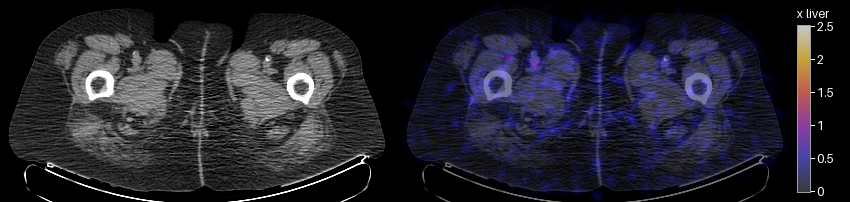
PET/CT with FDG, axial view; CT on the left, PET fused with CT on the right.
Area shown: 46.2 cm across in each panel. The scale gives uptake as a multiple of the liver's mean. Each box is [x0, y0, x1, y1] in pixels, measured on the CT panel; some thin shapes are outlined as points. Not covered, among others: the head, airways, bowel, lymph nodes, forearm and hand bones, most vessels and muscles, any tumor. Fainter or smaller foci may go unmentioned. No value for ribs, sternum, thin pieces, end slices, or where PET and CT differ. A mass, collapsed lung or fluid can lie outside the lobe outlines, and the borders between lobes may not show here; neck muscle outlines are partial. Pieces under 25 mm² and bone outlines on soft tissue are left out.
Upper thighs.
[{"structure": "left gluteus maximus", "location": "[264, 118, 327, 167]", "uptake": "about 0.1 x liver"}, {"structure": "right gluteus maximus", "location": "[71, 115, 148, 166]", "uptake": "about 0.1 x liver"}, {"structure": "left femur", "location": "[287, 72, 313, 103]", "uptake": "about 0.3 x liver"}, {"structure": "right femur", "location": "[85, 70, 113, 100]", "uptake": "about 0.3 x liver"}]